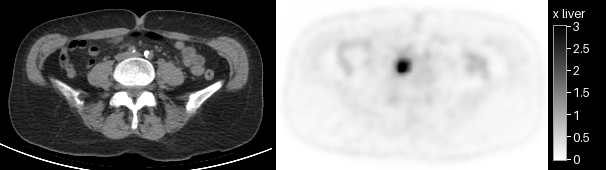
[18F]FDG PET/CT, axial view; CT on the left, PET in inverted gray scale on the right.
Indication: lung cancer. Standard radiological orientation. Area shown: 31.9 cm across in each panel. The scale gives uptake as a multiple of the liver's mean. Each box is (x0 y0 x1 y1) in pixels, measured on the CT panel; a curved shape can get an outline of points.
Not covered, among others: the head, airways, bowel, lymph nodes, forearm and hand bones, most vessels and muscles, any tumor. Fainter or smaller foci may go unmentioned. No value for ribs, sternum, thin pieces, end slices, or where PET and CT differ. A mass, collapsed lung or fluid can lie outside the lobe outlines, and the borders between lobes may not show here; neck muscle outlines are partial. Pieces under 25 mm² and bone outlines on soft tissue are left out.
Level of the iliac crests.
Anatomy and uptake:
- Left common iliac artery: (144 51 152 58)
- Right common iliac artery: (128 46 135 52)
- Left iliac vein: (128 53 140 57)
- Right iliac vein: (116 53 127 60)
- Left paraspinal muscles: (141 106 185 138); about 0.2 x liver
- Right paraspinal muscles: (79 103 129 136); about 0.3 x liver
- Left psoas muscle: (158 62 181 86); about 0.2 x liver
- Right psoas muscle: (88 61 112 87); about 0.3 x liver
- Left iliac bone: outline 218,82 221,83 219,88 193,111 187,109 191,95
- Right iliac bone: (57 82 78 102)
- Vertebrae (parts of two levels): (114 58 153 85) and (110 92 125 105) and (143 92 155 105) and outline 124,95 130,99 133,105 137,103 141,96 146,97 150,104 145,104 136,111 135,127 132,127 132,110 124,104 117,105 118,100; about 0.6 x liver away from the focus
There is a focus of increased uptake in the spine (peak above the display maximum of 3 x liver), at (121 60 132 72).